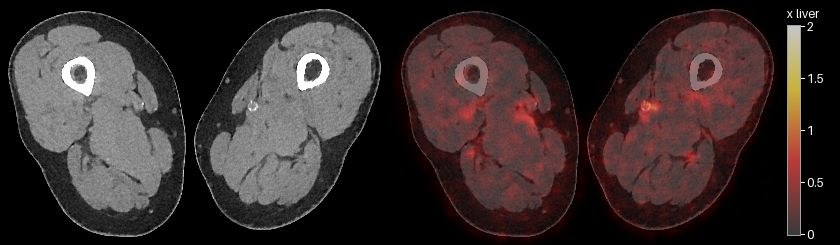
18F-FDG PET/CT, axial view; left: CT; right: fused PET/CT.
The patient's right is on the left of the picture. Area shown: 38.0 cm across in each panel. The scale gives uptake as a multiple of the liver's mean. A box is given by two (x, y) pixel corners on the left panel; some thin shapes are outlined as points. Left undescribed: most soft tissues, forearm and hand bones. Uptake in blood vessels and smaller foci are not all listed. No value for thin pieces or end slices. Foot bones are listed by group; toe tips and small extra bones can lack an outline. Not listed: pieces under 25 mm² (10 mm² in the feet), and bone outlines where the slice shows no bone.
Thighs.
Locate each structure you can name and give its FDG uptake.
[{"structure": "left femur", "location": "(296, 51)-(330, 88)", "uptake": "about 0.2 x liver"}, {"structure": "right femur", "location": "(61, 55)-(95, 94)", "uptake": "about 0.2 x liver"}]